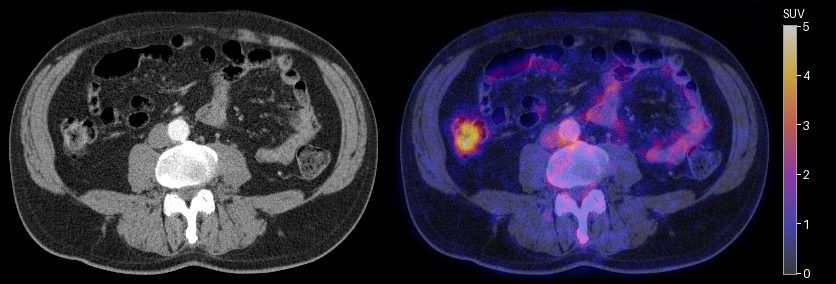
PET/CT with FDG, axial slice; left: CT; right: fused PET/CT.
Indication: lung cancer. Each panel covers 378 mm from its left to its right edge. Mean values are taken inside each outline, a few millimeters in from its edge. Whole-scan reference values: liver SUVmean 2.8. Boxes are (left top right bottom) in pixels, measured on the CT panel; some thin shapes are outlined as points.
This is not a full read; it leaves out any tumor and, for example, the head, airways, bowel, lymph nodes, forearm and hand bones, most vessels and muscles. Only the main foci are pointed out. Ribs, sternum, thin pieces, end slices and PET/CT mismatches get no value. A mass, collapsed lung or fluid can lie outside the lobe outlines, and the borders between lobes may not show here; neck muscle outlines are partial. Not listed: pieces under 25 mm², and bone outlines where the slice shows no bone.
The slice passes through the abdomen.
Anatomy and uptake:
Aorta: (168 119 189 141); mean SUV 2.0, below the liver
IVC: (148 125 169 147); mean SUV 2.0, below the liver
Left paraspinal muscles: (200 203 261 252); mean SUV 0.7
Right paraspinal muscles: (120 211 182 252); mean SUV 0.7
Left psoas muscle: (217 145 247 187); mean SUV 0.8
Right psoas muscle: (130 145 155 190); mean SUV 0.8
Vertebrae (parts of two levels): (156 142 216 187) and (199 189 215 212) and (163 194 176 215) and outline 197,196 204,200 207,212 196,211 196,238 190,241 186,236 188,219 179,210 173,212 171,205 174,199 179,199 189,209; mean SUV 1.4
There is increased uptake outside the named organs at (70 131 81 147) (SUV up to 4.7 here).